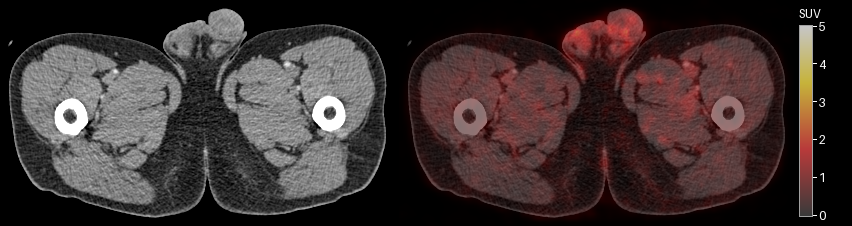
FDG PET/CT, axial slice; CT on the left, PET fused with CT on the right.
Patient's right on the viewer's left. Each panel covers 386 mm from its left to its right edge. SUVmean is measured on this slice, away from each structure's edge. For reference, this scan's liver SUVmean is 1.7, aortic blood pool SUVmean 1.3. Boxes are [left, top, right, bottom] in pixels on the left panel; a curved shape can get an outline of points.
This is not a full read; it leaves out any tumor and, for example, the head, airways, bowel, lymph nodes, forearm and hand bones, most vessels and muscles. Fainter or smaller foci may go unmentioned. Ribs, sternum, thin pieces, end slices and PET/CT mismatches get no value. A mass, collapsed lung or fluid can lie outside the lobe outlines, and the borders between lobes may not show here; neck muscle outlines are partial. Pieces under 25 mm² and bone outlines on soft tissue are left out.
Level of the upper thighs, below the pelvic bones.
| Structure | Location | Uptake |
|---|---|---|
| left gluteus maximus | [284, 141, 343, 191] | mean SUV 0.4 |
| right gluteus maximus | [56, 146, 148, 198] | mean SUV 0.4 |
| left femur | [312, 96, 345, 130] | mean SUV 0.5 |
| right femur | [54, 98, 87, 134] | mean SUV 0.4 |